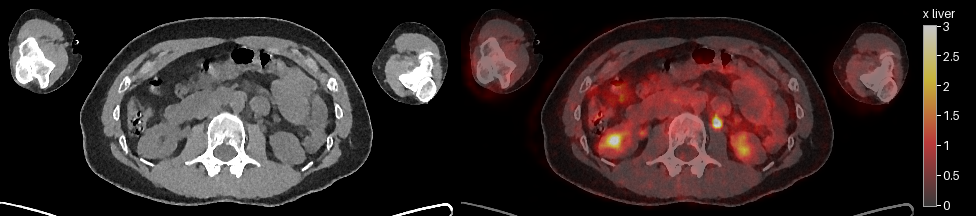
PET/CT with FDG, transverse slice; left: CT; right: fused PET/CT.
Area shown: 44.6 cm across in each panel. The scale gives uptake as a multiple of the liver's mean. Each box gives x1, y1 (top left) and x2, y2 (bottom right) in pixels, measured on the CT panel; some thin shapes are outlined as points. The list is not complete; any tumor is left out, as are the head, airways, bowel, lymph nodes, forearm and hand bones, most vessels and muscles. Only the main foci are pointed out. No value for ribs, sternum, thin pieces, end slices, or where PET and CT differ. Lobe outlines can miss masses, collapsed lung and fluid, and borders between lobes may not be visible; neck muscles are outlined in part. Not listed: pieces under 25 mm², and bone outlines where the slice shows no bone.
The slice passes through the abdomen.
[{"structure": "left kidney", "location": "x1=270 y1=132 x2=305 y2=163", "uptake": "mean uptake 1.2 times the liver's"}, {"structure": "right kidney", "location": "x1=137 y1=124 x2=180 y2=158", "uptake": "mean uptake 1.4 times the liver's"}, {"structure": "aorta", "location": "x1=230 y1=99 x2=245 y2=111"}, {"structure": "inferior vena cava", "location": "x1=200 y1=104 x2=217 y2=115"}, {"structure": "left deep back muscles", "location": "x1=232 y1=167 x2=293 y2=196", "uptake": "mean uptake 0.3 times the liver's"}, {"structure": "right deep back muscles", "location": "x1=154 y1=167 x2=222 y2=196", "uptake": "mean uptake 0.3 times the liver's"}, {"structure": "left psoas", "location": "x1=248 y1=125 x2=265 y2=156", "uptake": "mean uptake 0.2 times the liver's"}, {"structure": "right psoas", "location": "x1=186 y1=125 x2=202 y2=155", "uptake": "mean uptake 0.3 times the liver's"}, {"structure": "left humerus", "location": "x1=399 y1=59 x2=435 y2=91"}, {"structure": "right humerus", "location": "x1=20 y1=36 x2=53 y2=86", "uptake": "mean uptake 0.4 times the liver's"}, {"structure": "vertebrae (parts of two levels)", "location": "outline 225,113 241,120 244,153 258,163 257,166 246,162 241,176 236,175 237,168 233,164 228,164 237,156 236,148 225,142 211,151 211,155 222,162 215,163 213,175 208,175 201,161 186,162 206,152 209,123 and x1=216 y1=165 x2=219 y2=173 and x1=229 y1=167 x2=235 y2=173", "uptake": "mean uptake 0.6 times the liver's"}, {"structure": "right ribs", "location": "x1=119 y1=79 x2=128 y2=92 and x1=114 y1=106 x2=118 y2=119 and x1=120 y1=136 x2=127 y2=153 and x1=140 y1=159 x2=153 y2=166"}, {"structure": "left ribs", "location": "x1=328 y1=79 x2=338 y2=90 and x1=336 y1=105 x2=342 y2=118 and x1=326 y1=137 x2=332 y2=150 and x1=302 y1=162 x2=312 y2=170"}]
Increased uptake in or close to the right kidney lies at x1=146 y1=135 x2=159 y2=146; peak over 3 x liver, where the scale ends.
There is also increased uptake at x1=252 y1=117 x2=260 y2=127 (peak over 3 x liver, where the scale ends).